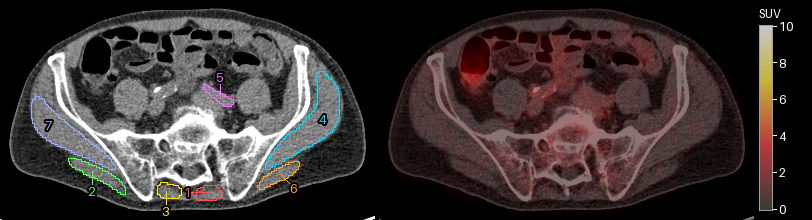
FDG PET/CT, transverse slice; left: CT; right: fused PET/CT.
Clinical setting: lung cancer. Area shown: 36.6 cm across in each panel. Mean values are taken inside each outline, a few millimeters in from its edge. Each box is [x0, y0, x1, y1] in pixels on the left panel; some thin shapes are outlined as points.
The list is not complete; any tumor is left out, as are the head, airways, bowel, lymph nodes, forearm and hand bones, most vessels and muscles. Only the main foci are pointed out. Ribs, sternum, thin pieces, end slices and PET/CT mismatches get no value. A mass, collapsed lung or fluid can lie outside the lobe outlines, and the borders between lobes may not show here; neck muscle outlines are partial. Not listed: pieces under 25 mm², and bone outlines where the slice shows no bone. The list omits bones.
The slice passes through the pelvis.
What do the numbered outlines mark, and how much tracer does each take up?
1: left deep back muscles, SUVmean 0.6
2: right gluteus maximus, SUVmean 0.5
3: right deep back muscles, SUVmean 0.6
4: left gluteus medius, SUVmean 0.6
5: left iliac artery
6: left gluteus maximus, SUVmean 0.6
7: right gluteus medius, SUVmean 0.6
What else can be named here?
Right iliac artery: [151, 82, 176, 98]
Left iliac vein: [192, 91, 224, 117]; SUVmean 1.4
Right iliac vein: [148, 99, 164, 115]
Left gluteus minimus: [313, 79, 315, 101]
Right gluteus minimus: outline 48,73 53,84 54,100 68,120 60,117 49,103 48,94 46,93 46,76
Left iliopsoas: [236, 65, 299, 130]; SUVmean 0.6
Right psoas: [114, 81, 147, 115]; SUVmean 0.5
Right iliacus: outline 71,90 99,121 118,118 127,124 110,132 91,126 75,109; SUVmean 0.5